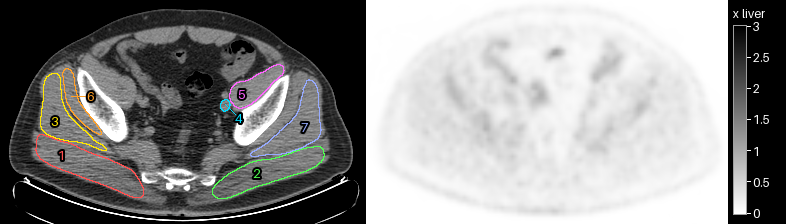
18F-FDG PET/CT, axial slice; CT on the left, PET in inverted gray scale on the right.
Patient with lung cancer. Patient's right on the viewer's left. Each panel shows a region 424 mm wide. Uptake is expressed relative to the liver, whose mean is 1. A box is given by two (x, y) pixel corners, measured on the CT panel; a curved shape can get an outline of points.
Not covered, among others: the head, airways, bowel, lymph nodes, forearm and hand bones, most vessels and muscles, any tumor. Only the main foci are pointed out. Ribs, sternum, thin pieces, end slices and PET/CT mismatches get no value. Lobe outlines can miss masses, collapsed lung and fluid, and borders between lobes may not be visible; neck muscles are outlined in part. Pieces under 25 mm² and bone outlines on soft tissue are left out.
Pelvic level.
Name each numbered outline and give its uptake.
1: right gluteus maximus, mean uptake 0.3 times the liver's
2: left gluteus maximus, mean uptake 0.2 times the liver's
3: right gluteus medius, mean uptake 0.4 times the liver's
4: left external iliac vein
5: left iliopsoas, mean uptake 0.3 times the liver's
6: right gluteus minimus, mean uptake 0.3 times the liver's
7: left gluteus medius, mean uptake 0.3 times the liver's
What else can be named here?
Left external iliac artery: (222, 92)-(227, 97)
Right external iliac artery: (137, 91)-(142, 102)
Right external iliac vein: (139, 99)-(147, 106)
Left gluteus minimus: outline (299, 76) (306, 79) (293, 114) (275, 133) (261, 139) (263, 132) (283, 110) (290, 83); mean uptake 0.3 times the liver's
Right iliopsoas: (82, 58)-(134, 106); mean uptake 0.3 times the liver's
Left ilium: (234, 76)-(288, 145); mean uptake 0.5 times the liver's
Right ilium: (78, 69)-(126, 141); mean uptake 0.6 times the liver's
Sacrum: (142, 169)-(197, 189) and (201, 176)-(214, 185); mean uptake 0.2 times the liver's